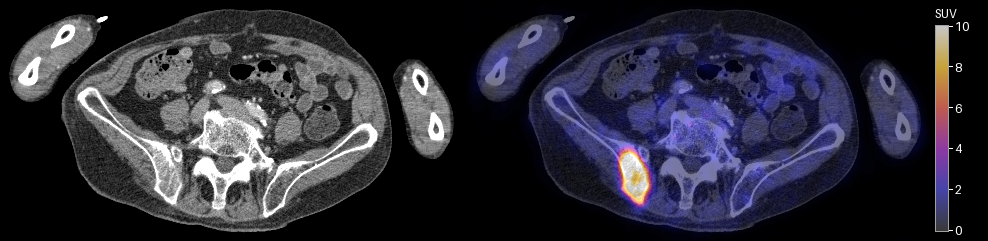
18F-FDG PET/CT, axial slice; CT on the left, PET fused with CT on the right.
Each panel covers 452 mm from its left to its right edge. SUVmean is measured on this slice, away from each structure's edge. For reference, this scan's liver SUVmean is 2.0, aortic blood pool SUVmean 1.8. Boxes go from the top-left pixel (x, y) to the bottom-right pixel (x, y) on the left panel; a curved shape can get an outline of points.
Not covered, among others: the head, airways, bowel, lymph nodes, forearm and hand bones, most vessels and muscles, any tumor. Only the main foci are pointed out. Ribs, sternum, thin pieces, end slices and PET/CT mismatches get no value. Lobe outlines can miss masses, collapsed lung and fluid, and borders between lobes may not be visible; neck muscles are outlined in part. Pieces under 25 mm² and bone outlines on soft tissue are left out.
The slice passes through the pelvis.
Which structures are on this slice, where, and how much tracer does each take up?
Anatomy and uptake:
- Left iliac artery: (245, 101) to (268, 124)
- Right iliac artery: (203, 81) to (224, 92)
- Left common iliac vein: (217, 96) to (248, 118); mean SUV 1.7, similar to the liver
- Right common iliac vein: (189, 98) to (208, 123)
- Left paraspinal muscles: (228, 187) to (258, 220); mean SUV 0.9
- Right paraspinal muscles: (180, 176) to (212, 214); mean SUV 1.1
- Right gluteus maximus: (136, 179) to (150, 194)
- Left gluteus medius: outline (353, 151) (362, 153) (355, 166) (302, 194) (291, 194) (294, 185) (305, 176); mean SUV 1.1
- Right gluteus medius: outline (91, 116) (113, 128) (141, 151) (148, 159) (150, 178) (143, 177) (108, 143) (92, 126); mean SUV 1.1
- Left psoas muscle: (274, 115) to (299, 143); mean SUV 0.8
- Left iliacus muscle: (296, 141) to (339, 158)
- Right psoas muscle: (162, 101) to (188, 129); mean SUV 1.4
- Right iliacus muscle: (119, 115) to (155, 137)
- Left iliac bone: outline (360, 124) (370, 124) (376, 131) (376, 138) (370, 146) (351, 150) (308, 170) (288, 188) (284, 204) (267, 217) (263, 215) (263, 196) (280, 165) (315, 161) (327, 155); mean SUV 1.3
- Right iliac bone: outline (88, 87) (96, 88) (111, 114) (128, 130) (167, 147) (181, 182) (175, 203) (169, 203) (154, 189) (156, 170) (145, 151) (80, 103) (79, 93); mean SUV 1.3 away from the focus
- Sacrum: (171, 147) to (181, 161)
- Vertebra: (189, 112) to (272, 207); mean SUV 1.6
Increased uptake at the edge of the right iliac bone covers (150, 147) to (184, 205) (peak above the display maximum of SUV 10).